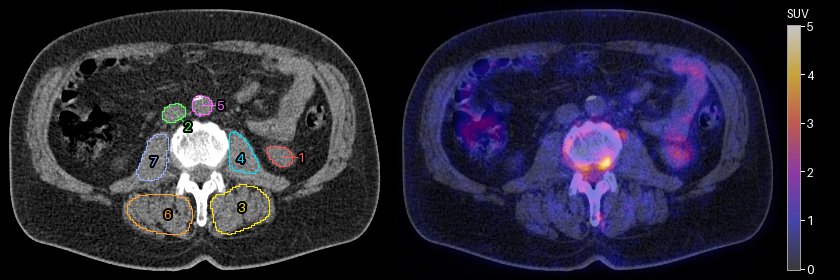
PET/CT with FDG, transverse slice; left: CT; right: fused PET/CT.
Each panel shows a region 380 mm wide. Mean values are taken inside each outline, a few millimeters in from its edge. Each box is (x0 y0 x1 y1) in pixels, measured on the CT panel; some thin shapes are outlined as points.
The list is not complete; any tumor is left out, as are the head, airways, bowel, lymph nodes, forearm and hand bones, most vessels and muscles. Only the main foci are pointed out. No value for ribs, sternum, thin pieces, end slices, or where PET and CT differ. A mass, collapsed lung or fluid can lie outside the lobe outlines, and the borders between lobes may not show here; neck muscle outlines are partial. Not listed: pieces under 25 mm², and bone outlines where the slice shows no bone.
The slice passes through the abdomen.
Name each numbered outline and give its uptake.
1: left kidney, SUVmean 1.9
2: inferior vena cava, SUVmean 0.7
3: left deep back muscles, SUVmean 0.7
4: left psoas, SUVmean 0.8
5: aorta, SUVmean 0.8
6: right deep back muscles, SUVmean 0.6
7: right psoas, SUVmean 0.7
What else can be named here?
Vertebrae (parts of two levels): (171 122 227 167) and (211 171 225 191) and (176 173 187 195) and (185 180 215 225); SUVmean 1.4 outside the focus
There is a focus of increased uptake in the spine (peak SUV 4.5 in this picture), at (210 159 215 167).